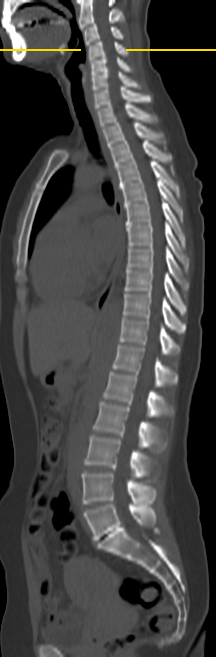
The yellow line on this side view shows where the following axial slice lies.
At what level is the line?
The line crosses the C4 vertebral body.
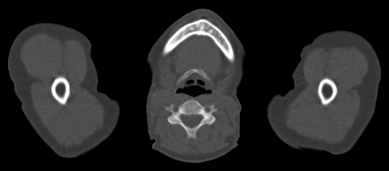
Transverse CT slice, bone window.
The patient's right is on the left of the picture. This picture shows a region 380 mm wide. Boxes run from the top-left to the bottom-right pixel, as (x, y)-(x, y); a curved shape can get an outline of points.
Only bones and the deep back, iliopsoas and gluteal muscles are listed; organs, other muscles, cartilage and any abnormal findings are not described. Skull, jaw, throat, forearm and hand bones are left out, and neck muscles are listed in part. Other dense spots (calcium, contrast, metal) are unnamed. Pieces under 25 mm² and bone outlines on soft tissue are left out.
The C4 vertebra is at (165, 100)-(215, 137). Left humerus at (318, 77)-(337, 106). The right humerus is at (51, 75)-(69, 105).